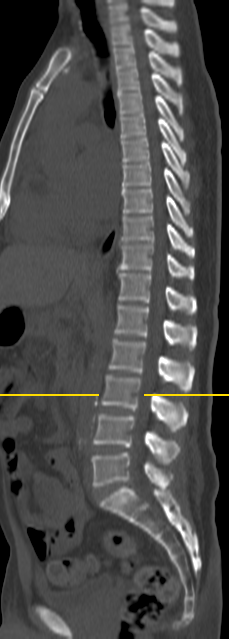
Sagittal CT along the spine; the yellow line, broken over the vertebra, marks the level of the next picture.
The line crosses the L3 vertebral body.
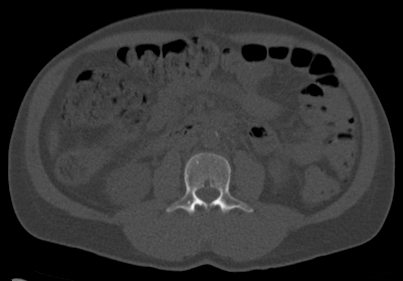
CT, axial slice, bone window.
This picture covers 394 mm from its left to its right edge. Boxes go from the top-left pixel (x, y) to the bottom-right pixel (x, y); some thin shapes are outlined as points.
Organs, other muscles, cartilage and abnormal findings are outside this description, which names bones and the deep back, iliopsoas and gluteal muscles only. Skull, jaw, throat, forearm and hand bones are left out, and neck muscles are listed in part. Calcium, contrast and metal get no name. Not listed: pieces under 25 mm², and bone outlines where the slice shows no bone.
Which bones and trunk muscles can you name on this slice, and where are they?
[{"structure": "L3 vertebra", "location": "(166, 152) to (253, 211)"}, {"structure": "left deep back muscles", "location": "(214, 212) to (280, 256)"}, {"structure": "right deep back muscles", "location": "(129, 212) to (202, 256)"}, {"structure": "left psoas", "location": "(234, 152) to (262, 199)"}, {"structure": "right psoas", "location": "(154, 152) to (180, 198)"}]